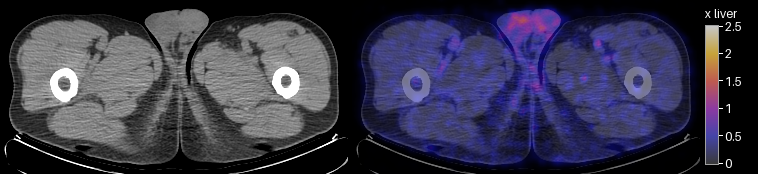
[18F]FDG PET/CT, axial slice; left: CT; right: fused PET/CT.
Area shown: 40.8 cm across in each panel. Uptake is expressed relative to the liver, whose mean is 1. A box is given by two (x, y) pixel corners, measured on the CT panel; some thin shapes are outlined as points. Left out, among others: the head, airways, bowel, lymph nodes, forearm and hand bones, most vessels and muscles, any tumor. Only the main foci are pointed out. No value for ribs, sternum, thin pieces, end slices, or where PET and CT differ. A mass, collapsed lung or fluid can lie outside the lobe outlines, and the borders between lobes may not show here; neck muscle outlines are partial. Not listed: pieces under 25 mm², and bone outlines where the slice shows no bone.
Level of the upper thighs, below the pelvic bones.
Anatomy and uptake:
Left gluteus maximus: (245, 105)-(300, 137); mean uptake 0.3 times the liver's
Right gluteus maximus: (51, 104)-(122, 141); mean uptake 0.3 times the liver's
Left femur: (272, 66)-(299, 98); mean uptake 0.2 times the liver's
Right femur: (50, 68)-(77, 101); mean uptake 0.3 times the liver's